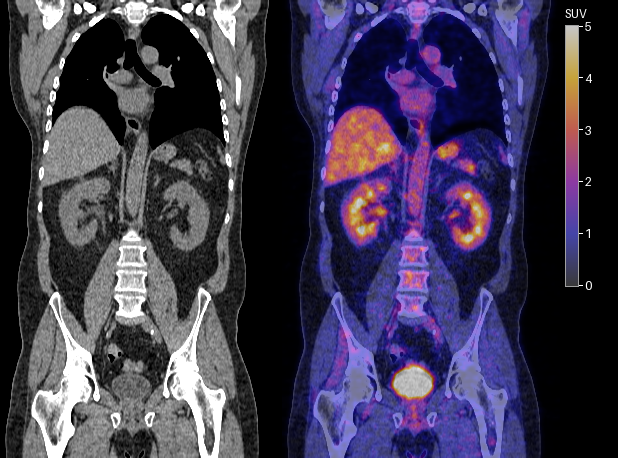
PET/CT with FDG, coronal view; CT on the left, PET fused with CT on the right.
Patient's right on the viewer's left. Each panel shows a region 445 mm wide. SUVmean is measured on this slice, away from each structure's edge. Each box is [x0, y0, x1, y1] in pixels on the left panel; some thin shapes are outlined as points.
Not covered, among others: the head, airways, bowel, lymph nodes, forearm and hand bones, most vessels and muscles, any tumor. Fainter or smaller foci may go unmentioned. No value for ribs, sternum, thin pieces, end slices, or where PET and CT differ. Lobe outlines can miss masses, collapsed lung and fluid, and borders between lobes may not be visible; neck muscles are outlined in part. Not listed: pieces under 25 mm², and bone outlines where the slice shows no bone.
The plane lies in the middle of the trunk.
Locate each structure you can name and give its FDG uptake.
[{"structure": "left adrenal gland", "location": "[153, 173, 159, 185]"}, {"structure": "right adrenal gland", "location": "[108, 160, 116, 174]"}, {"structure": "urinary bladder", "location": "[112, 374, 148, 395]", "uptake": "peak over SUV 5, where the scale ends"}, {"structure": "left kidney", "location": "[163, 180, 208, 249]", "uptake": "SUVmean about 3.3"}, {"structure": "right kidney", "location": "[59, 176, 110, 245]", "uptake": "SUVmean about 3.0"}, {"structure": "liver", "location": "[43, 107, 120, 185]", "uptake": "SUVmean about 3.1"}, {"structure": "left lower lobe", "location": "[149, 90, 223, 147]", "uptake": "SUVmean about 0.4"}, {"structure": "right lower lobe", "location": "[52, 64, 124, 144]", "uptake": "SUVmean about 0.5"}, {"structure": "right middle lobe", "location": "[92, 66, 108, 83] and [64, 62, 77, 70]"}, {"structure": "left upper lobe", "location": "[141, 15, 218, 102]", "uptake": "SUVmean about 0.4"}, {"structure": "right upper lobe", "location": "[66, 21, 122, 72]", "uptake": "SUVmean about 0.5"}, {"structure": "pancreas", "location": "[174, 160, 191, 174]", "uptake": "SUVmean about 2.6"}, {"structure": "spleen", "location": "[218, 148, 220, 153]"}, {"structure": "stomach", "location": "[153, 145, 175, 160]", "uptake": "SUVmean about 3.2"}, {"structure": "left atrium", "location": "[120, 88, 145, 112]", "uptake": "SUVmean about 2.1"}, {"structure": "aorta", "location": "[125, 131, 147, 215] and [141, 47, 157, 65]", "uptake": "SUVmean about 2.1"}, {"structure": "left iliac vein", "location": "[141, 313, 161, 342]", "uptake": "SUVmean about 1.7"}, {"structure": "portal and splenic vein", "location": "[170, 161, 176, 166]"}, {"structure": "pulmonary artery", "location": "[153, 69, 173, 85] and [113, 71, 130, 82]", "uptake": "SUVmean about 1.8"}, {"structure": "left gluteus medius", "location": "[205, 304, 230, 378]", "uptake": "SUVmean about 0.8"}, {"structure": "right gluteus medius", "location": "[27, 308, 54, 393]", "uptake": "SUVmean about 0.8"}, {"structure": "left gluteus minimus", "location": "[196, 325, 216, 382]", "uptake": "SUVmean about 1.1"}, {"structure": "right gluteus minimus", "location": "[42, 325, 65, 389]", "uptake": "SUVmean about 1.5"}, {"structure": "left iliopsoas", "location": "[147, 246, 197, 350]", "uptake": "SUVmean about 0.8"}, {"structure": "right iliopsoas", "location": "[60, 244, 115, 348]", "uptake": "SUVmean about 0.8"}, {"structure": "left ilium and acetabulum", "location": "outline 200,287 210,297 199,321 195,338 194,352 197,371 196,373 185,371 172,378 167,385 168,395 165,397 163,390 170,357 188,337 196,320", "uptake": "SUVmean about 0.9"}, {"structure": "left inferior pubic (ischiopubic) ramus", "location": "[144, 411, 154, 427]"}, {"structure": "right ilium and acetabulum", "location": "outline 55,291 59,295 59,309 65,326 75,341 89,353 91,369 98,392 97,401 93,399 93,390 81,378 65,376 64,374 67,359 66,343 62,328 57,322 55,313 49,303 50,297", "uptake": "SUVmean about 1.0"}, {"structure": "right inferior pubic (ischiopubic) ramus", "location": "[111, 413, 119, 427]"}, {"structure": "left clavicle", "location": "[183, 4, 191, 12]"}, {"structure": "right clavicle", "location": "[84, 2, 94, 12]"}, {"structure": "left femur", "location": "[170, 370, 224, 457]", "uptake": "SUVmean about 0.8"}, {"structure": "right femur", "location": "[32, 374, 90, 457]", "uptake": "SUVmean about 0.7"}, {"structure": "left humerus", "location": "[215, 0, 240, 14]", "uptake": "SUVmean about 0.3"}, {"structure": "right humerus", "location": "[35, 0, 63, 14]", "uptake": "SUVmean about 0.3"}, {"structure": "left scapula", "location": "[213, 8, 234, 46] and [236, 75, 240, 102] and [196, 4, 204, 16]", "uptake": "SUVmean about 0.9"}, {"structure": "right scapula", "location": "[42, 11, 62, 29] and [74, 4, 80, 12]", "uptake": "SUVmean about 0.9"}, {"structure": "vertebrae (parts of six levels)", "location": "[130, 2, 140, 5] and [125, 4, 146, 22] and [123, 231, 138, 239] and [117, 246, 145, 266] and [115, 270, 145, 292] and [114, 295, 144, 316]", "uptake": "SUVmean about 2.0"}, {"structure": "right ribs", "location": "[115, 8, 124, 12] and [89, 15, 103, 25] and [72, 34, 78, 40] and [60, 58, 63, 68] and [54, 77, 58, 87] and [50, 92, 54, 100] and [46, 105, 51, 115] and [45, 120, 50, 130] and [43, 141, 47, 153] and [39, 167, 42, 179] and [38, 201, 41, 211]"}, {"structure": "left ribs", "location": "outline 152,8 176,11 180,15 181,20 175,18 171,14 168,14 167,12 164,12 163,10 153,10 152,12 150,12 150,9 and [191, 30, 198, 37] and [207, 53, 213, 63] and [217, 79, 220, 91] and [221, 99, 224, 110] and [222, 114, 227, 125] and [223, 131, 228, 142] and [226, 154, 230, 166] and [229, 178, 232, 189] and [225, 212, 228, 222]"}]
Increased uptake in or close to the urinary bladder lies at [111, 366, 149, 397]; peak over SUV 5, where the scale ends. Increased uptake in or close to the left kidney lies at [181, 235, 190, 241], [182, 193, 187, 198] and [191, 206, 198, 215]; highest among them: peak over SUV 5, where the scale ends. Increased uptake in or close to the right kidney lies at [69, 199, 82, 211], [75, 225, 81, 234] and [86, 191, 89, 196]; highest among them: peak over SUV 5, where the scale ends.